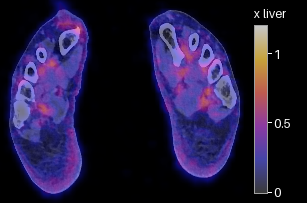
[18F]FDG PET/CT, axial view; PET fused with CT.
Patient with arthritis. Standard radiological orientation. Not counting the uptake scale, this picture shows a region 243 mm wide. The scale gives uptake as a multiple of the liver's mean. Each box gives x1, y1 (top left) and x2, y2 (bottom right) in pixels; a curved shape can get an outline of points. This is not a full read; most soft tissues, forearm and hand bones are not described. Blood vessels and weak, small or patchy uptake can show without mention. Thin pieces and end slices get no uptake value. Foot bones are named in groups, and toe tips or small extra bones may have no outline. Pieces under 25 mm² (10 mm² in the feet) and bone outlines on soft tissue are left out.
The slice passes through the ankles or feet.
On this slice:
Left metatarsal bones: outline 191,33 198,33 200,45 210,45 225,74 230,76 236,95 233,106 223,103 214,92 214,85 208,81 208,70 199,66 202,50 199,47 195,52 189,49 and x1=160 y1=22 x2=184 y2=67; mean uptake 0.2 times the liver's
Right metatarsal bones: x1=14 y1=47 x2=46 y2=126 and x1=59 y1=28 x2=78 y2=55; mean uptake 0.2 times the liver's